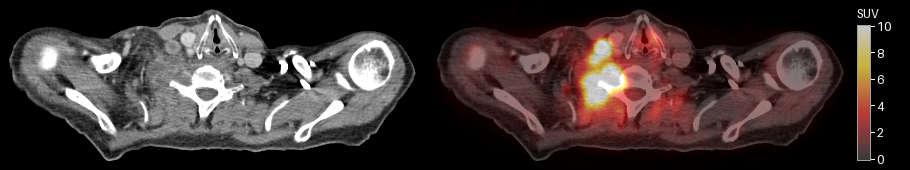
18F-FDG PET/CT, axial view; left: CT; right: fused PET/CT.
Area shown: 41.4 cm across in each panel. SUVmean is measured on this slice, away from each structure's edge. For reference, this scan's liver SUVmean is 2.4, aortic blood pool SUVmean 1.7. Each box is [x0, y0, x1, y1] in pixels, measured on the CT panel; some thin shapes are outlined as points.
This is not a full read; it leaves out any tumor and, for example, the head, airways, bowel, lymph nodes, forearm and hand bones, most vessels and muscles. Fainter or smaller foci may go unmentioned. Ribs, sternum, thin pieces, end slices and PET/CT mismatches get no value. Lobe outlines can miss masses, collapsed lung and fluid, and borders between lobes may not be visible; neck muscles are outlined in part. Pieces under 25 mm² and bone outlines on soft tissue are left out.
Level of the lower cervical spine.
Anatomy and uptake:
- Left deep back muscles (part): [211, 103, 241, 129]
- Right deep back muscles (part): [169, 110, 193, 126]
- Left clavicle: [293, 55, 313, 79]
- Right clavicle: [89, 53, 120, 72]; SUVmean about 0.8
- Left humerus: [348, 40, 394, 90]; SUVmean about 0.4
- Right humerus: [39, 45, 61, 72]
- Left scapula: outline 334,100 341,102 342,108 318,120 304,140 297,140 295,138 297,131 318,117 and [333, 72, 352, 90] and [267, 118, 270, 128]; SUVmean about 1.0
- Right scapula: outline 64,88 81,93 109,120 114,131 111,133 104,129 96,114 68,97
- Cervical vertebrae (parts of two levels): [197, 66, 218, 74] and outline 194,73 205,81 222,76 225,89 240,84 242,88 220,100 202,118 199,104 171,85 174,81 185,87 193,86
An area of increased uptake lies in the lower neck, right of the midline, next to the spine and the right deep back muscles, covering [149, 36, 201, 122]; peak over SUV 10, where the scale ends. A focus of increased uptake lies in the lower neck, left of the midline, in front of the spine, at [220, 31, 232, 48]; peak SUV 4.7 in this picture. Focal uptake in the lower neck, left of the midline, next to the left deep back muscles, at [224, 100, 235, 116]: peak SUV 4.0 in this picture. There is a focus of increased uptake in the lower neck, near the midline, in front of the spine (peak SUV 3.4 in this picture), at [209, 40, 214, 45].